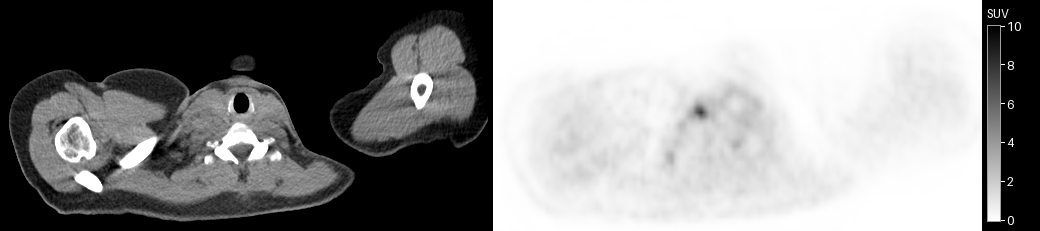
PET/CT with FDG, transverse slice; CT on the left, PET in inverted gray scale on the right.
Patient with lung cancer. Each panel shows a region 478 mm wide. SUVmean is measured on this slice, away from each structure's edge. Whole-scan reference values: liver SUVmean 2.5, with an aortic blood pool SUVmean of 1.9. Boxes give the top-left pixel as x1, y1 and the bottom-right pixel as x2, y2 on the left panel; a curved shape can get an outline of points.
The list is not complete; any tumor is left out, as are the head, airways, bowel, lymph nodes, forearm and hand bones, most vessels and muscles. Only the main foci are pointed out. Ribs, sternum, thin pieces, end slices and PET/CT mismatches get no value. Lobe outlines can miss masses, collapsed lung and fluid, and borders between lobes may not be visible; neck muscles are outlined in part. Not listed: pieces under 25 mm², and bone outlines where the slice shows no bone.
The slice passes through the thoracic inlet.
Left paraspinal muscles, x1=249 y1=162 x2=274 y2=189, mean SUV 1.3. Right paraspinal muscles, x1=206 y1=162 x2=236 y2=187, mean SUV 1.4. Right clavicle x1=116 y1=137 x2=156 y2=167: mean SUV 1.0. Left humerus x1=411 y1=72 x2=431 y2=109: mean SUV 1.0. Right humerus, x1=55 y1=117 x2=95 y2=165, mean SUV 1.5. Right scapula x1=75 y1=166 x2=101 y2=192: mean SUV 1.4. The vertebrae (parts of two levels) are at outline 248,130 258,142 274,139 259,157 248,160 255,147 250,141 238,141 225,147 237,163 231,158 220,157 214,147 206,144 217,142 219,147 229,131 245,133 and x1=271 y1=151 x2=280 y2=160 and x1=205 y1=156 x2=211 y2=163.
There is a focus of increased uptake in the lower neck, right of the midline (SUV up to 7.7 here), at x1=198 y1=104 x2=215 y2=119.